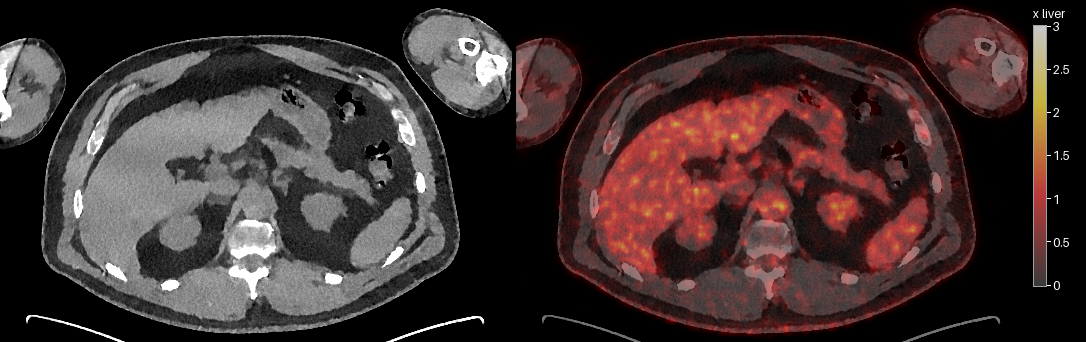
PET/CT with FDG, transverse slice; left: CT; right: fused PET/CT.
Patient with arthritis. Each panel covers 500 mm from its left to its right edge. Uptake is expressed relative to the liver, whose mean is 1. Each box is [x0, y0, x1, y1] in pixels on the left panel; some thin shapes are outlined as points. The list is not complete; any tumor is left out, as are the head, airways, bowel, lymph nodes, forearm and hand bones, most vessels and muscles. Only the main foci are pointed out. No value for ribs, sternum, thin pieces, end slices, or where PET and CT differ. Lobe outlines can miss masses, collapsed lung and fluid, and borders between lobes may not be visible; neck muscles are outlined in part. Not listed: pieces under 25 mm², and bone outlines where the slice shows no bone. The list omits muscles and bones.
The slice passes through the abdomen.
Left adrenal gland: [273, 177, 289, 195]. Right adrenal gland at [207, 197, 225, 204]. Left kidney at [301, 193, 347, 230]. Right kidney at [158, 214, 201, 250]. The liver is at [84, 88, 274, 273], here 1.0 times the whole liver's mean. Pancreas, outline 267,134 320,151 341,173 354,171 366,180 372,201 349,188 321,181 303,165 282,165 272,148 262,141 262,136, mean uptake 0.8 times the liver's. Spleen, [351, 200, 410, 267], mean uptake 0.9 times the liver's. Stomach, [270, 82, 331, 152], mean uptake 0.7 times the liver's. Aorta, [242, 189, 268, 218], mean uptake 1.0 times the liver's. The inferior vena cava is at [210, 177, 238, 195], mean uptake 0.5 times the liver's. Portal and splenic vein: [206, 162, 228, 176] and [302, 170, 312, 176].